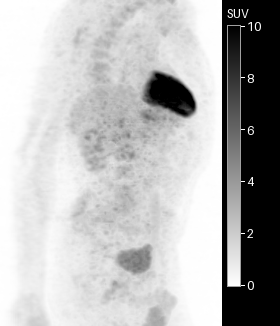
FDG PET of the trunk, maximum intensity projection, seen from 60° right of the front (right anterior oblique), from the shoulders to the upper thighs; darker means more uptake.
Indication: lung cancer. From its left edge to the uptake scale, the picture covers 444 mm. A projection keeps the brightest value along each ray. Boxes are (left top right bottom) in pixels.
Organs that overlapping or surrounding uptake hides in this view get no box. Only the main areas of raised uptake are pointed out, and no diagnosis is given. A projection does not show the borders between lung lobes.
Heart (120 62 197 119): peak over SUV 10, where the scale ends. The left kidney is at (108 112 140 167), peak SUV 5.2 in this picture. Right kidney, (76 123 115 176), peak SUV 4.6 in this picture. The urinary bladder is at (111 244 154 276), peak SUV 5.5 in this picture.